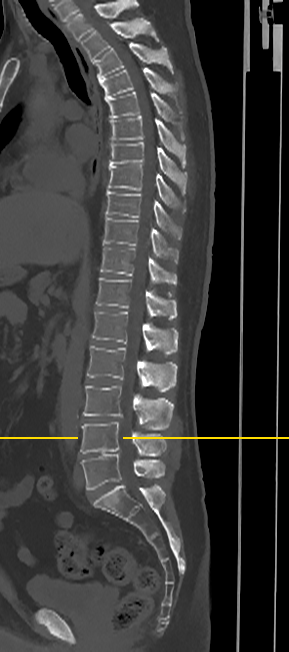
Sagittal CT along the spine; the yellow line, broken over the vertebra, marks the level of the next picture.
The line runs through the body of L4.
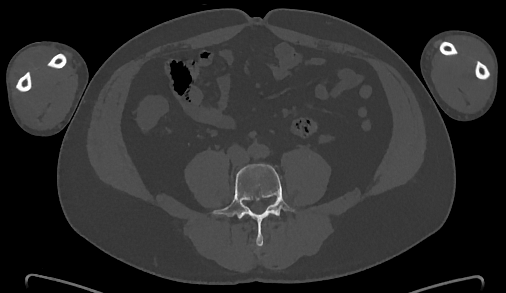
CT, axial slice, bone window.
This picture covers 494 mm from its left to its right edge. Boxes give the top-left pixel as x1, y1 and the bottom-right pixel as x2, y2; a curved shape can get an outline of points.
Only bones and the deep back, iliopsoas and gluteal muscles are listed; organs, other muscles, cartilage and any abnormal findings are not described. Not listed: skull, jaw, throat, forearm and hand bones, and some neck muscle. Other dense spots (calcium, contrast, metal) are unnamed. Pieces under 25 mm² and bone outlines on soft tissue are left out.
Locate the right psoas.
At x1=189 y1=152 x2=230 y2=205.
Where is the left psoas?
At x1=283 y1=149 x2=325 y2=202.
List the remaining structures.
L4 vertebra: outline 259,163 275,169 280,180 281,199 291,208 282,208 280,213 269,214 261,220 261,247 256,244 258,223 251,216 244,214 238,218 235,214 215,213 233,201 239,169
Left deep back muscles: x1=266 y1=214 x2=328 y2=265
Right deep back muscles: x1=188 y1=220 x2=254 y2=268